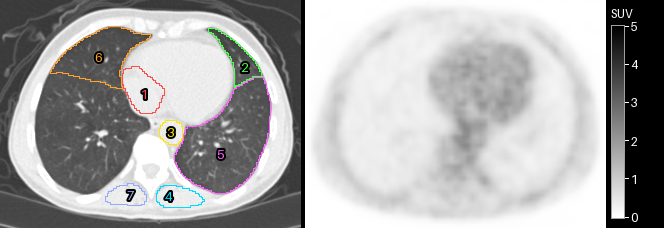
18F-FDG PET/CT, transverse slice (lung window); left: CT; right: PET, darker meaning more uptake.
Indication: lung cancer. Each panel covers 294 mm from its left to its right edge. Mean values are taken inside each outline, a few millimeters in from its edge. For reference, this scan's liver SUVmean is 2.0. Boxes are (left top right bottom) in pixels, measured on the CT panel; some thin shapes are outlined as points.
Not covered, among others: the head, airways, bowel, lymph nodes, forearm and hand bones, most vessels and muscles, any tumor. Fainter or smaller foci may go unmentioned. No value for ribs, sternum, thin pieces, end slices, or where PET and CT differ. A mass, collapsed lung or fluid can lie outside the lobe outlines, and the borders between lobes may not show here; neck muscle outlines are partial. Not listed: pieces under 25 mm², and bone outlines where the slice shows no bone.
The slice passes through the chest.
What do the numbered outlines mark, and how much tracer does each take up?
1: right atrium, mean SUV 1.4, below the liver
2: upper lobe of the left lung, mean SUV 0.4, well below the liver
3: aorta, mean SUV 1.8, similar to the liver
4: left paraspinal muscles, mean SUV 0.8
5: lower lobe of the left lung, mean SUV 0.4, well below the liver
6: middle lobe of the right lung, mean SUV 0.3, well below the liver
7: right paraspinal muscles, mean SUV 0.7
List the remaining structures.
Lower lobe of the right lung: (34 73 149 193); mean SUV 0.4, well below the liver
Heart muscle: outline 207,45 218,46 229,57 232,88 224,104 213,115 191,121 180,116 171,105 168,86 183,62; mean SUV 1.6, below the liver
Left ventricle: (176 53 226 112); mean SUV 1.7, similar to the liver
Right ventricle: (139 40 206 87); mean SUV 1.5, below the liver
Vertebrae (parts of two levels): (134 134 167 176) and (134 174 166 196)
Right ribs: (62 26 93 50) and (31 85 41 110) and (28 126 35 152) and (123 161 133 175) and (39 166 59 192) and (77 194 99 202)
Left ribs: (231 34 258 61) and (268 82 276 102) and (270 117 275 139) and (257 149 267 173) and (168 160 190 186) and (214 188 244 202)